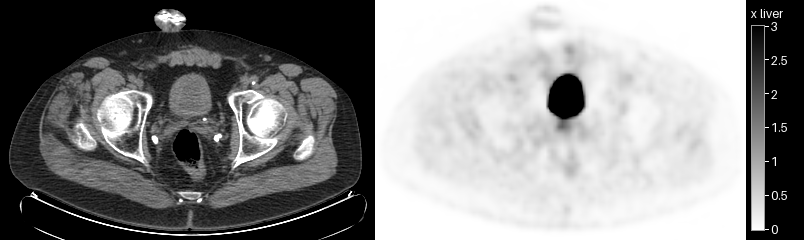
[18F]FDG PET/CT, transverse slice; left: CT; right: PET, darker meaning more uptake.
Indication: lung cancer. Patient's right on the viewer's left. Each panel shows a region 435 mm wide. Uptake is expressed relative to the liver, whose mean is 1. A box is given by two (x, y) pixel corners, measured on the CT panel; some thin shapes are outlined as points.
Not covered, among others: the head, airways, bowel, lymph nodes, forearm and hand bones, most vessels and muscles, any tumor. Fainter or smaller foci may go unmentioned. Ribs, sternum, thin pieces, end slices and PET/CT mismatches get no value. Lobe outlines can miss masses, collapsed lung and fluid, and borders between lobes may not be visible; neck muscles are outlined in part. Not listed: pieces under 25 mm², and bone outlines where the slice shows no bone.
The slice passes through the pelvis.
Urinary bladder, (170, 73)-(210, 116), peak above 3 times the liver's mean, the top of the scale. The left external iliac or femoral artery is at (249, 76)-(258, 84). The right external iliac or femoral artery is at (128, 75)-(135, 81). Left external iliac or femoral vein: (240, 79)-(249, 89). Right external iliac or femoral vein at (135, 79)-(143, 88). Left gluteus maximus, outline (324, 148) (331, 150) (334, 163) (331, 171) (316, 181) (257, 195) (226, 206) (217, 207) (211, 202) (212, 196) (232, 181) (304, 163), mean uptake 0.2 times the liver's. Right gluteus maximus, outline (49, 141) (58, 143) (80, 157) (113, 164) (140, 175) (166, 194) (167, 204) (162, 207) (150, 206) (60, 175) (49, 166) (44, 157) (43, 148), mean uptake 0.3 times the liver's. Left gluteus medius: (317, 114)-(324, 121). The right gluteus medius is at (47, 95)-(76, 140), mean uptake 0.4 times the liver's. The left gluteus minimus is at (295, 99)-(309, 132). Right gluteus minimus: (79, 99)-(87, 124). Left iliopsoas, (258, 74)-(288, 94), mean uptake 0.3 times the liver's. Right iliopsoas, (98, 67)-(126, 89), mean uptake 0.5 times the liver's. Left hip bone around the acetabulum, (229, 90)-(276, 167), mean uptake 0.3 times the liver's. Right ilium and acetabulum, (102, 90)-(151, 163), mean uptake 0.3 times the liver's. The coccyx or lowest sacrum is at (179, 192)-(201, 201). Left femur (247, 98)-(286, 137) and (296, 136)-(313, 158): mean uptake 0.1 times the liver's. Right femur (97, 98)-(130, 131) and (76, 124)-(94, 148): mean uptake 0.2 times the liver's.